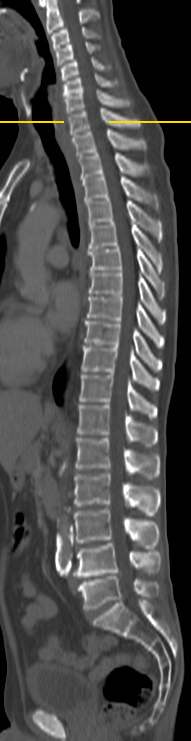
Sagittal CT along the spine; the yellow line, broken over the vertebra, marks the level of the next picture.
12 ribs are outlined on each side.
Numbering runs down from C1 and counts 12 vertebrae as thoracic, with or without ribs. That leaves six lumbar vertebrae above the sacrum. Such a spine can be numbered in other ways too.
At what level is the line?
The line crosses the T1 vertebral body.
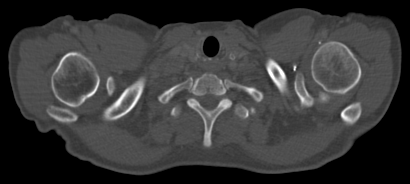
Axial CT, bone window.
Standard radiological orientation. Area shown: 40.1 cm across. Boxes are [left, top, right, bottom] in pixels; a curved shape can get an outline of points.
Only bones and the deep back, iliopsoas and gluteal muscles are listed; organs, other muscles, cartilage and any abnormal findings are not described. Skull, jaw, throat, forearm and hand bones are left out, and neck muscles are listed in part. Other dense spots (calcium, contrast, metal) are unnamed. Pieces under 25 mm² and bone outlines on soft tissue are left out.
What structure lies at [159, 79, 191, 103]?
Right rib 1.
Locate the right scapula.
At [48, 106, 76, 123] and [106, 76, 115, 96].
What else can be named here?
Left rib 2: [248, 106, 253, 113]
Left clavicle: [265, 57, 286, 91]
Right humerus: [51, 51, 100, 108]
Left humerus: [311, 41, 360, 95]
Left scapula: [295, 76, 334, 110] and [340, 102, 360, 126]
Part of T2: [235, 106, 248, 118] and [171, 107, 179, 115]
Right paraspinal muscles: [174, 111, 201, 138]
Left rib 1: [238, 86, 263, 101]
T1: outline 188,99 194,99 206,110 213,110 223,99 231,102 214,119 208,146 203,144 205,122 186,103 and [191, 73, 225, 95]
Left paraspinal muscles: [216, 114, 243, 141]
Right clavicle: [103, 75, 146, 119]